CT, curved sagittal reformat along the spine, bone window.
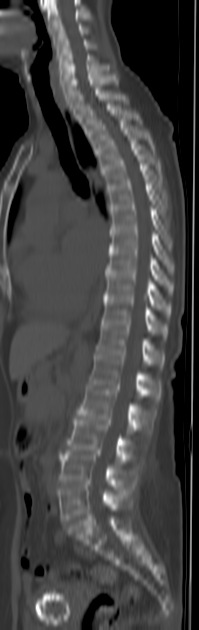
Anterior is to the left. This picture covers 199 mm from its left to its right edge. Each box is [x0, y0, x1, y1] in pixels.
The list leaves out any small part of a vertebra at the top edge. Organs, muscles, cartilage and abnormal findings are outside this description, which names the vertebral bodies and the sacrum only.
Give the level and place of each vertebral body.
C2 at [46, 0, 61, 34] (cut by the top edge). C3 at [53, 30, 65, 41]. C4 at [56, 44, 69, 55]. The C5 vertebra is at [60, 58, 73, 69]. C6: [61, 70, 74, 79]. C7: [63, 83, 77, 99]. The T1 vertebra is at [70, 99, 85, 115]. T2: [80, 110, 97, 130]. T3: [90, 128, 110, 150]. The T4 vertebra is at [99, 148, 121, 169]. The T5 vertebra is at [104, 170, 128, 186]. The T6 vertebra is at [109, 185, 132, 209]. T7 at [112, 210, 136, 229]. T8 at [112, 233, 137, 249]. T9: [108, 253, 136, 274]. T10 at [105, 275, 134, 299]. T11: [103, 305, 130, 324]. T12 at [98, 330, 127, 354]. The L1 vertebra is at [91, 358, 122, 385]. The L2 vertebra is at [81, 389, 114, 419]. The L3 vertebra is at [71, 420, 107, 449]. L4: [60, 450, 94, 481]. L5 at [59, 489, 89, 519]. Sacrum and coccyx at [68, 515, 172, 619].